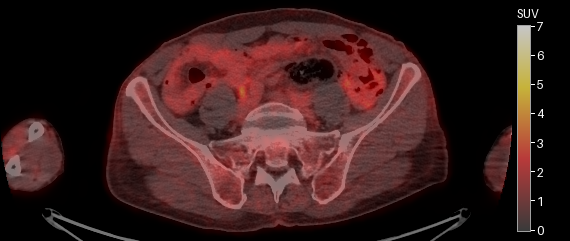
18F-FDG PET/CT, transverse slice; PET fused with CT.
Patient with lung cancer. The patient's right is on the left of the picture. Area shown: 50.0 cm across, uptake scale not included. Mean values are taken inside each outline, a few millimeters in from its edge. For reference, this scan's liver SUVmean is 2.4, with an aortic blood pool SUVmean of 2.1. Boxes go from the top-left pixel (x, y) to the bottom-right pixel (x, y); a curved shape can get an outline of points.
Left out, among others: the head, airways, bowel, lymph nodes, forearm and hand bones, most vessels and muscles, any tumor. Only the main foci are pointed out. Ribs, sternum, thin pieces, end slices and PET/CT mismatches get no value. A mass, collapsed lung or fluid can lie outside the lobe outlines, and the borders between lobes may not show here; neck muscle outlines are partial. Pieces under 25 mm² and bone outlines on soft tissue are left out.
Pelvic level.
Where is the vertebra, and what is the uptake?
At (246, 102) to (301, 120); SUVmean 1.1.
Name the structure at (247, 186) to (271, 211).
Right deep back muscles, SUVmean 1.1.
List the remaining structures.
Left gluteus maximus: outline (400, 160) (406, 163) (407, 169) (394, 184) (345, 208) (333, 208) (355, 183); SUVmean 0.8
Sacrum: (208, 126) to (341, 201); SUVmean 1.2
Left iliopsoas: (311, 80) to (394, 128); SUVmean 0.6
Right iliac vein: (234, 95) to (251, 118); SUVmean 1.6, below the liver
Left ilium: outline (406, 63) (414, 64) (420, 77) (398, 105) (361, 139) (350, 159) (344, 187) (339, 194) (326, 203) (319, 203) (312, 197) (314, 178) (336, 154) (343, 135) (366, 125) (380, 113); SUVmean 1.3
Left iliac vein: outline (274, 91) (292, 95) (306, 104) (313, 113) (312, 118) (305, 117) (291, 104) (272, 98) (269, 94)
Right iliac artery: (249, 81) to (262, 96)
Left iliac artery: (292, 92) to (310, 104)
Right psoas: (200, 84) to (234, 126); SUVmean 0.6
Left deep back muscles: (282, 186) to (310, 211); SUVmean 1.0
Right gluteus medius: (122, 106) to (204, 184); SUVmean 0.8
Right iliacus: outline (157, 102) (174, 117) (202, 128) (205, 138) (197, 140) (178, 131) (163, 116); SUVmean 0.6
Right ilium: outline (137, 77) (146, 80) (154, 104) (170, 126) (205, 146) (220, 164) (238, 175) (245, 196) (239, 208) (225, 206) (214, 197) (199, 160) (155, 126) (126, 94) (129, 83); SUVmean 1.4
Left gluteus medius: (351, 85) to (425, 175); SUVmean 0.8
Right gluteus maximus: (145, 172) to (219, 216); SUVmean 0.8